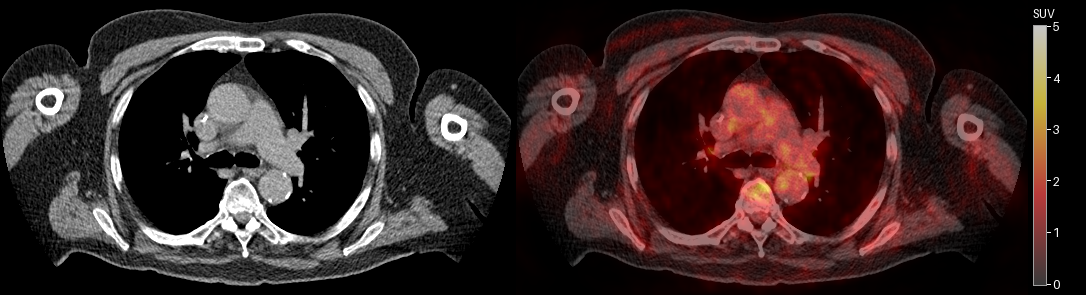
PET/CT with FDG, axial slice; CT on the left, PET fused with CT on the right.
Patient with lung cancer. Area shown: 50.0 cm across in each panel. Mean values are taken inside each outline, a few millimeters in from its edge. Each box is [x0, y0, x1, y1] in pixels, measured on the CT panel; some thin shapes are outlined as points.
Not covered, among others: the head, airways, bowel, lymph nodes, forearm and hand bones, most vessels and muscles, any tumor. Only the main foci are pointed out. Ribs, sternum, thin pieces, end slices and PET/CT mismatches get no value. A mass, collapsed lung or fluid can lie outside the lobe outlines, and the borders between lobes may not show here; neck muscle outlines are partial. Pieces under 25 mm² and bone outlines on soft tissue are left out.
The slice passes through the chest.
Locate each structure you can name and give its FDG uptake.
Left lower lobe [268, 173, 360, 234]: SUVmean 0.6. The right lower lobe is at [155, 173, 225, 232], SUVmean 0.5. Left upper lobe, [246, 52, 368, 180], SUVmean 0.4. Right upper lobe [120, 50, 239, 222]: SUVmean 0.4. Aorta, [208, 84, 250, 122] and [258, 169, 291, 203], SUVmean 1.7. Pulmonary artery [228, 101, 302, 174]: SUVmean 1.7. Left deep back muscles, [251, 237, 282, 257], SUVmean 0.6. Right deep back muscles, [206, 235, 237, 256], SUVmean 0.6. The left humerus is at [441, 114, 466, 140], SUVmean 0.8. Right humerus [36, 88, 62, 114]: SUVmean 0.7. Left scapula: outline 378,222 382,223 382,228 370,241 346,254 344,252 346,248 355,244 369,227. The right scapula is at outline 96,208 107,214 116,233 127,244 126,248 124,249 104,230 94,215 93,211, SUVmean 1.0. Sternum at [233, 37, 265, 51]. The vertebrae (parts of two levels) are at [223, 180, 259, 212] and [223, 218, 236, 228] and [246, 218, 259, 229] and [226, 227, 251, 256] and [261, 230, 276, 242] and [212, 232, 219, 237], SUVmean 2.5. Right ribs: [174, 44, 198, 55] and [114, 90, 131, 123] and [111, 156, 120, 189] and outline 220,210 223,218 200,243 172,245 158,242 144,231 144,227 148,227 175,237 187,235 212,220. Left ribs at [308, 47, 334, 62] and [358, 87, 374, 112] and [371, 136, 379, 162] and outline 368,189 367,199 356,216 334,236 320,239 337,226 355,201 and outline 262,209 274,225 288,234 302,237 303,240 280,241 259,219 259,212.